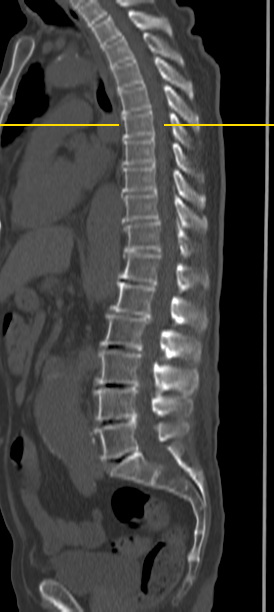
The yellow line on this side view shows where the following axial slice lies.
Level: T7.
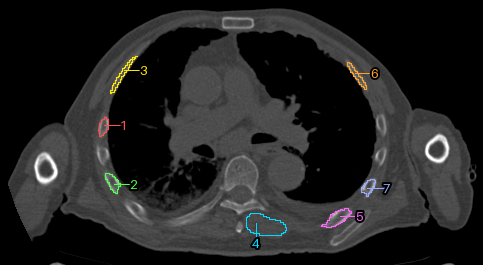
CT, axial slice, bone window.
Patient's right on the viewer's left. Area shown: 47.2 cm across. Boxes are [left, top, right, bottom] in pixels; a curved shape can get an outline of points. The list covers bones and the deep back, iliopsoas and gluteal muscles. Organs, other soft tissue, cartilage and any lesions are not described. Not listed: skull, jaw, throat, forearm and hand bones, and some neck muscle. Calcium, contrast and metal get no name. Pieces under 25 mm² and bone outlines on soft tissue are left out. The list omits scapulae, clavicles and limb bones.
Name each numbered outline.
1: right 4th rib
2: right 6th rib
3: right 3rd rib
4: left deep back muscles
5: left 7th rib
6: left 3rd rib
7: left 6th rib
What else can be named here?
Part of T6: [236, 222, 241, 232]
T7 vertebra: [224, 156, 257, 193] and [221, 199, 266, 213]
Left 4th rib: [376, 114, 385, 136]
Left 5th rib: [375, 148, 385, 166]
Right 5th rib: [98, 148, 109, 164]
Right 7th rib: [125, 202, 151, 223]
Right 8th rib: outline 220,189 222,192 220,198 202,217 188,223 187,221 172,223 178,217 185,216 210,202
Sternum: [221, 16, 253, 28]
Right deep back muscles: [195, 210, 234, 232]